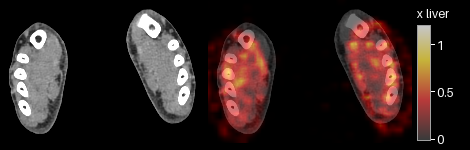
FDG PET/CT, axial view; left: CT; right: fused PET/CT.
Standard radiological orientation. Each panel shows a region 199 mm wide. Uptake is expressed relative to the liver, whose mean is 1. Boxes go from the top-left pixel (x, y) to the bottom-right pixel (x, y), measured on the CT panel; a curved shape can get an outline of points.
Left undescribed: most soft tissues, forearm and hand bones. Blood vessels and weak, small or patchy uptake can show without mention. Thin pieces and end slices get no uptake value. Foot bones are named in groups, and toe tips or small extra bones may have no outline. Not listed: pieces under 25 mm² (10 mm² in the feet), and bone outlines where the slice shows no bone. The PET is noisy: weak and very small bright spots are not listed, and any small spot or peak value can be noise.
The slice passes through the ankles or feet.
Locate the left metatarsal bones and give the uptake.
At (168, 39) to (189, 105) and (138, 14) to (160, 38); mean uptake 0.4 times the liver's.
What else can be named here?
Right metatarsal bones: (14, 53) to (30, 115) and (30, 29) to (46, 49); mean uptake 0.4 times the liver's